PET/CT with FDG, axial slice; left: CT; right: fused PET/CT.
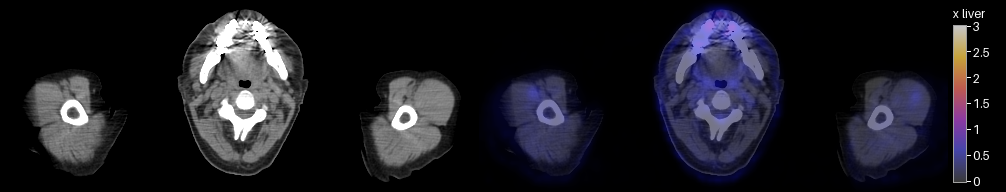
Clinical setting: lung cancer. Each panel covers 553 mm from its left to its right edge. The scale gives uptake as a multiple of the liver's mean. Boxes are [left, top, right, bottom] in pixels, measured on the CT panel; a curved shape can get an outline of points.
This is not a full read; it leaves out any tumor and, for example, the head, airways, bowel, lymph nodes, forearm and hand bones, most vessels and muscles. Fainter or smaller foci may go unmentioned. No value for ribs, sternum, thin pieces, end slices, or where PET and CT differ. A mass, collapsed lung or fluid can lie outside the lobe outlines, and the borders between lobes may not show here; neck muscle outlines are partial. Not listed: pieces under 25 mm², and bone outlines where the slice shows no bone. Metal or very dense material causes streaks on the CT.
Level of the upper cervical spine.
The left humerus is at [392, 105, 416, 130], mean uptake 0.2 times the liver's. Right humerus [61, 100, 87, 125]: mean uptake 0.3 times the liver's. Cervical vertebrae (parts of two levels) at [237, 91, 253, 108] and outline 223,100 226,100 233,113 242,120 261,110 265,116 249,129 244,139 240,138 241,130 235,138 233,123 223,116 and [219, 109, 223, 115].